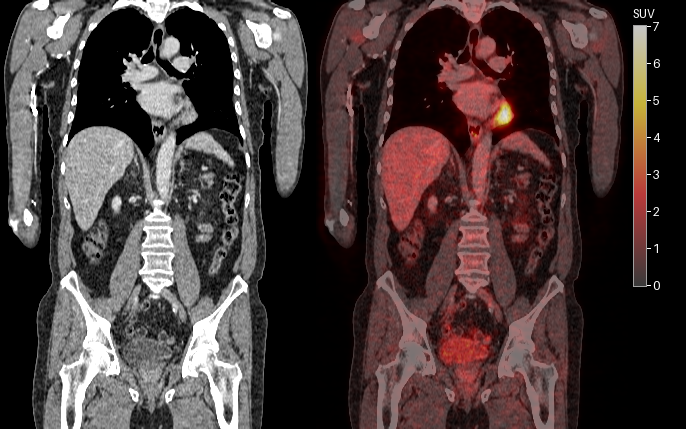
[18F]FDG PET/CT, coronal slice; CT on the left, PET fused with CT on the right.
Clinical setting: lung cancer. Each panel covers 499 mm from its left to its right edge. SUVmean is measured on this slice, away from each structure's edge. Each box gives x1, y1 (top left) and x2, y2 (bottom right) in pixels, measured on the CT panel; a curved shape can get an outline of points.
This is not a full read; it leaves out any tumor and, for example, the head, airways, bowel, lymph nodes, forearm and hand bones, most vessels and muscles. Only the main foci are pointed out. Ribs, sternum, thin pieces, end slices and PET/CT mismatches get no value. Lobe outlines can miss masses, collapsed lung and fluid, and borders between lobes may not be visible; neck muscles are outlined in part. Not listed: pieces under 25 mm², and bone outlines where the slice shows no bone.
The plane lies in the middle of the trunk.
Structures:
- Left adrenal gland: x1=179 y1=159 x2=185 y2=173
- Right adrenal gland: x1=134 y1=154 x2=139 y2=169 and x1=130 y1=170 x2=135 y2=177
- Urinary bladder: x1=124 y1=339 x2=170 y2=359; peak SUV 3.2 in this picture
- Right kidney: x1=112 y1=195 x2=121 y2=213
- Liver: x1=65 y1=127 x2=133 y2=229; SUVmean 1.9
- Left lower lobe: x1=176 y1=86 x2=241 y2=141; SUVmean 0.4
- Right lower lobe: x1=68 y1=79 x2=153 y2=154; SUVmean 0.3
- Right middle lobe: x1=77 y1=67 x2=128 y2=91; SUVmean 0.3
- Left upper lobe: x1=166 y1=7 x2=231 y2=95; SUVmean 0.3
- Right upper lobe: x1=79 y1=9 x2=151 y2=72; SUVmean 0.3
- Pancreas: x1=200 y1=172 x2=213 y2=184
- Spleen: x1=185 y1=133 x2=232 y2=166; SUVmean 1.4
- Myocardium: x1=182 y1=109 x2=195 y2=121; peak above SUV 7, the top of the scale
- Left atrium: x1=140 y1=82 x2=175 y2=115; SUVmean 1.6
- Aorta: x1=155 y1=131 x2=175 y2=198 and x1=162 y1=37 x2=179 y2=57; SUVmean 1.4
- Left iliac vein: outline 163,287 168,288 184,307 184,319 181,319 176,307 160,293; SUVmean 1.1
- Right iliac vein: x1=126 y1=283 x2=140 y2=310; SUVmean 0.9
- Portal and splenic vein: x1=202 y1=167 x2=207 y2=169
- Pulmonary artery: x1=127 y1=66 x2=154 y2=81 and x1=173 y1=58 x2=187 y2=70; SUVmean 1.2
- Left gluteus medius: x1=232 y1=292 x2=248 y2=353; SUVmean 0.5
- Right gluteus medius: x1=49 y1=288 x2=71 y2=362; SUVmean 0.7
- Left gluteus minimus: x1=216 y1=309 x2=232 y2=357; SUVmean 0.7
- Right gluteus minimus: x1=63 y1=298 x2=86 y2=357; SUVmean 0.7
- Left iliopsoas: outline 176,217 179,217 184,225 185,243 198,277 198,291 196,292 195,301 199,302 205,296 215,300 222,288 227,283 231,283 228,295 217,308 196,321 190,316 190,307 181,299 175,282 174,257 176,245 173,241 173,229 176,224; SUVmean 0.6
- Right iliopsoas: outline 136,223 140,227 140,259 137,273 125,301 115,309 114,314 108,319 98,314 86,301 82,285 92,298 107,298 110,295 112,274 124,250 127,236; SUVmean 0.6
- Left ilium and acetabulum: outline 236,275 239,275 243,282 246,283 246,291 241,291 236,295 217,320 215,332 213,333 213,338 217,343 217,351 213,353 204,351 197,355 193,360 196,369 195,376 183,377 183,360 192,340 194,324 197,320 210,315 226,299 232,289 233,279; SUVmean 0.6
- Left inferior pubic (ischiopubic) ramus and ischium: x1=165 y1=390 x2=173 y2=402
- Right ilium and acetabulum: outline 71,270 75,272 76,282 85,301 96,313 109,322 109,340 114,348 118,363 118,374 108,374 110,362 101,351 98,349 86,349 83,346 83,341 87,334 86,318 74,294 61,284 63,277; SUVmean 0.6
- Right inferior pubic (ischiopubic) ramus and ischium: x1=129 y1=388 x2=137 y2=400
- Left femur: x1=192 y1=348 x2=240 y2=428; SUVmean 0.5
- Right femur: x1=60 y1=347 x2=109 y2=428; SUVmean 0.5
- Left humerus: x1=272 y1=32 x2=278 y2=38
- Right humerus: x1=24 y1=210 x2=31 y2=226; SUVmean 0.3
- Left scapula: x1=246 y1=21 x2=271 y2=48 and x1=274 y1=7 x2=289 y2=18; SUVmean 0.5
- Right scapula: x1=47 y1=13 x2=68 y2=38 and x1=34 y1=0 x2=47 y2=10; SUVmean 0.6
- Vertebrae (parts of six levels): x1=146 y1=0 x2=168 y2=18 and x1=151 y1=17 x2=162 y2=21 and x1=154 y1=200 x2=161 y2=205 and x1=145 y1=208 x2=168 y2=220 and x1=141 y1=227 x2=172 y2=246 and x1=139 y1=253 x2=173 y2=273 and x1=143 y1=277 x2=170 y2=291 and x1=153 y1=294 x2=156 y2=297; SUVmean 1.3
- Right ribs: x1=112 y1=0 x2=145 y2=10 and x1=89 y1=24 x2=95 y2=31 and x1=80 y1=41 x2=83 y2=48 and x1=74 y1=60 x2=79 y2=68 and x1=71 y1=79 x2=76 y2=87 and x1=71 y1=96 x2=76 y2=104 and x1=68 y1=112 x2=72 y2=123 and x1=63 y1=135 x2=67 y2=145 and x1=61 y1=163 x2=64 y2=173 and x1=65 y1=199 x2=68 y2=207
- Left ribs: x1=171 y1=2 x2=201 y2=10 and x1=218 y1=24 x2=225 y2=29 and x1=228 y1=37 x2=232 y2=46 and x1=232 y1=52 x2=235 y2=61 and x1=235 y1=69 x2=239 y2=78 and x1=235 y1=86 x2=239 y2=95 and x1=235 y1=101 x2=240 y2=113 and x1=239 y1=126 x2=243 y2=136 and x1=246 y1=154 x2=248 y2=164 and x1=244 y1=193 x2=248 y2=205